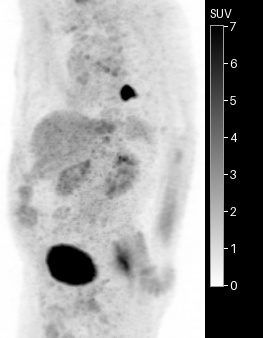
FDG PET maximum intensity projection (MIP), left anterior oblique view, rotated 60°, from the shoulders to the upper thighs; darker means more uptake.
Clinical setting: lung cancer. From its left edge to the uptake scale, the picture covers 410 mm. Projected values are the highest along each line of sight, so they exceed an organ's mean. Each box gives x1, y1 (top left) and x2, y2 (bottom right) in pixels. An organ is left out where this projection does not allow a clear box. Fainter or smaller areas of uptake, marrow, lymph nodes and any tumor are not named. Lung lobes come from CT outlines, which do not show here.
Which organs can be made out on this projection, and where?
From top to bottom:
Liver: x1=20 y1=108 x2=100 y2=183; projected value about SUV 2.5
Spleen: x1=118 y1=113 x2=152 y2=150; projected value about SUV 2.0
Left kidney: x1=100 y1=151 x2=141 y2=203; peak SUV 5.8 in this picture
Right kidney: x1=51 y1=158 x2=96 y2=198; peak SUV 4.4 in this picture
Urinary bladder: x1=43 y1=242 x2=100 y2=287; peak over SUV 7, where the scale ends
Focal uptake in the left lung field, in or next to the left lower lobe, at x1=118 y1=83 x2=138 y2=102: peak over SUV 7, where the scale ends. There is a focus of increased uptake over the left gluteus medius (peak SUV 6.5 in this picture), at x1=115 y1=245 x2=131 y2=272. A focus of increased uptake lies in the chest, left of the midline, at x1=101 y1=65 x2=110 y2=72; peak SUV 4.1 in this picture. A focus of increased uptake lies in the lower neck, near the midline, at x1=74 y1=0 x2=88 y2=4; peak SUV 3.9 in this picture. Focal uptake in the chest, near the midline, at x1=94 y1=60 x2=102 y2=71: peak SUV 3.5 in this picture.